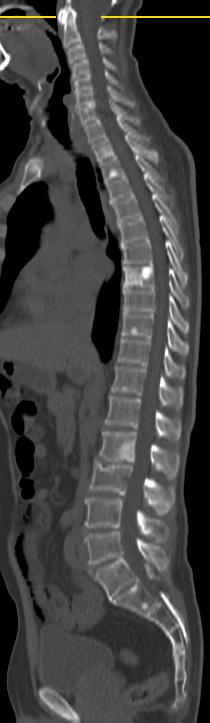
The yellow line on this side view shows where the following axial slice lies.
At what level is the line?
The slice is at C1, the atlas.
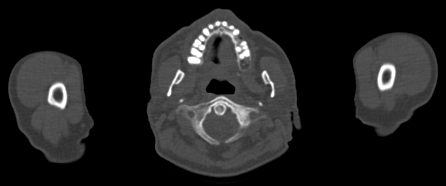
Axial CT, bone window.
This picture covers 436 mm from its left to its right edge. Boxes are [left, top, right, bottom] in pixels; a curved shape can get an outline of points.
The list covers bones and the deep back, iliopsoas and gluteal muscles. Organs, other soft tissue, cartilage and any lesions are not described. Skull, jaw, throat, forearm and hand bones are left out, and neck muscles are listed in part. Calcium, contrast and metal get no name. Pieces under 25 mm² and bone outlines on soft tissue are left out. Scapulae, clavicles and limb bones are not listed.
Anatomy:
C1 vertebra: outline 218,97 228,98 245,108 257,109 258,113 252,111 248,114 251,122 241,128 238,117 228,105 221,102 213,105 204,115 201,128 218,141 215,145 202,139 190,120 176,109 200,105 and [225, 134, 241, 142]
Part of C2: [213, 103, 226, 114]